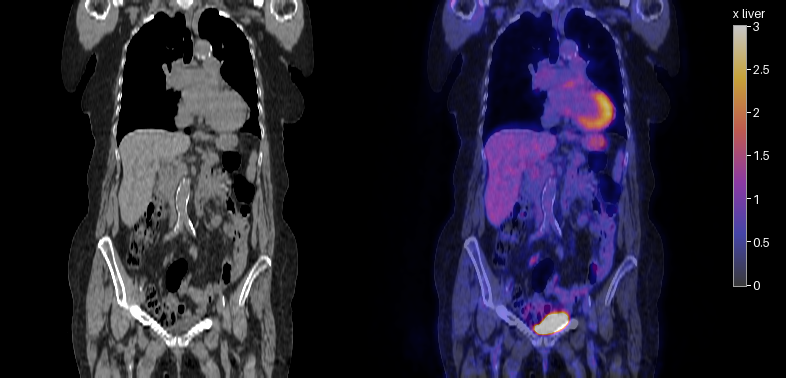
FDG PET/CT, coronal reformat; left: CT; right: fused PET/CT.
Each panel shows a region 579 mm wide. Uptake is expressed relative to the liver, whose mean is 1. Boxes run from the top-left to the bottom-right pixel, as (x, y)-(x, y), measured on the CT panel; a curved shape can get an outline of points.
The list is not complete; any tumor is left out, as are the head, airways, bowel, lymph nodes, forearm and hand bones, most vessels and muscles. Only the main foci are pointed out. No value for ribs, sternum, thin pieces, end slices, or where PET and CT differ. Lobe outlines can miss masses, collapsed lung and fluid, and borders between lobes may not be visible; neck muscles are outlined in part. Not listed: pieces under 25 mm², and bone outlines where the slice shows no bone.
The plane lies in the middle of the trunk.
| Structure | Location | Uptake |
|---|---|---|
| bladder | (169, 316)-(199, 333) | peak above the display maximum of 3 x liver |
| liver | (118, 128)-(190, 227) | here 1.0 times the whole liver's mean |
| lower lobe of the left lung | (244, 119)-(260, 136) | - |
| lower lobe of the right lung | (117, 97)-(176, 143) and (185, 128)-(188, 130) | about 0.2 x liver |
| middle lobe of the right lung | (122, 84)-(179, 102) | - |
| upper lobe of the left lung | (199, 9)-(258, 118) | about 0.2 x liver |
| upper lobe of the right lung | (122, 12)-(184, 93) | about 0.2 x liver |
| pancreas | (164, 166)-(184, 186) and (204, 150)-(218, 165) | about 0.8 x liver |
| spleen | (246, 150)-(257, 180) | - |
| stomach with its contents | (214, 134)-(237, 149) | about 1.2 x liver |
| heart muscle | outline (220, 91) (236, 91) (244, 100) (246, 118) (242, 127) (237, 127) (236, 130) (215, 130) (214, 127) (209, 127) (206, 124) (205, 119) (210, 119) (211, 122) (216, 122) (217, 125) (233, 125) (240, 118) (240, 106) (237, 100) (233, 96) (224, 96) | up to 2.7 x liver |
| left atrium | (183, 81)-(217, 115) | about 0.9 x liver |
| right atrium | (178, 106)-(190, 118) | - |
| left ventricle | (207, 94)-(239, 124) | about 1.3 x liver |
| aorta | (176, 178)-(190, 218) and (196, 41)-(209, 55) | about 0.7 x liver |
| left common iliac artery | (184, 219)-(195, 233) | - |
| left external iliac artery | (220, 294)-(224, 302) | - |
| right iliac artery | (164, 219)-(182, 240) | - |
| right external iliac artery | (139, 284)-(143, 290) | - |
| left external iliac or femoral vein | (217, 297)-(223, 315) | - |
| right external iliac or femoral vein | (139, 291)-(144, 302) | - |
| IVC | (175, 112)-(192, 127) and (175, 131)-(183, 136) | - |
| portal or splenic vein | (169, 159)-(179, 165) and (202, 156)-(205, 158) | - |
| pulmonary artery | (172, 59)-(217, 83) | about 0.8 x liver |
| left gluteus medius | (259, 275)-(269, 305) | about 0.2 x liver |
| right gluteus medius | (86, 253)-(102, 324) | about 0.4 x liver |
| left gluteus minimus | (249, 278)-(260, 308) | about 0.2 x liver |
| right gluteus minimus | (103, 262)-(112, 311) | about 0.4 x liver |
| left iliopsoas muscle | (226, 278)-(247, 340) | about 0.3 x liver |
| right iliopsoas muscle | (116, 256)-(138, 302) and (111, 319)-(127, 340) | about 0.4 x liver |
| left iliac bone | outline (261, 256) (268, 256) (270, 265) (262, 268) (255, 275) (244, 302) (239, 305) (243, 287) | about 0.5 x liver |
| left pubis | outline (204, 319) (209, 319) (211, 322) (209, 327) (204, 327) (198, 333) (194, 333) (186, 346) (179, 346) (178, 337) (187, 334) (191, 328) (195, 328) | about 0.7 x liver |
| right iliac bone and acetabulum | outline (102, 237) (109, 237) (113, 258) (124, 287) (127, 308) (126, 305) (119, 305) (117, 302) (117, 294) (110, 269) (108, 268) (108, 262) (98, 246) | about 0.5 x liver |
| right acetabulum and pubis | outline (130, 306) (137, 306) (141, 312) (145, 312) (146, 316) (153, 319) (163, 331) (166, 331) (171, 337) (175, 337) (176, 343) (174, 346) (168, 346) (163, 337) (156, 330) (153, 330) (150, 324) (142, 324) (138, 318) (134, 318) (130, 311) | about 0.5 x liver |
| left humerus | (270, 0)-(297, 21) | about 0.3 x liver |
| right humerus | (85, 0)-(110, 18) | about 0.3 x liver |
| left scapula | (254, 0)-(262, 5) | - |
| right scapula | (113, 0)-(121, 5) | - |
| vertebra | (177, 0)-(191, 8) | - |
| right ribs | (144, 16)-(153, 24) and (132, 28)-(137, 33) and (125, 44)-(127, 49) and (122, 59)-(124, 68) and (119, 78)-(121, 83) and (118, 94)-(121, 99) and (117, 106)-(120, 115) and (114, 125)-(116, 136) and (115, 150)-(118, 158) | - |
| left ribs | (219, 12)-(228, 18) and (237, 25)-(242, 30) and (247, 37)-(251, 43) and (250, 50)-(254, 58) and (254, 69)-(257, 77) and (257, 87)-(260, 96) and (258, 103)-(261, 111) and (259, 122)-(263, 136) and (259, 153)-(261, 158) | - |